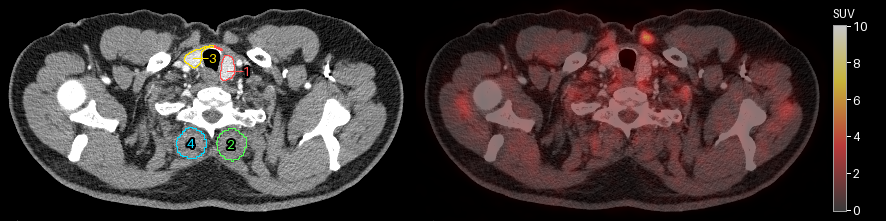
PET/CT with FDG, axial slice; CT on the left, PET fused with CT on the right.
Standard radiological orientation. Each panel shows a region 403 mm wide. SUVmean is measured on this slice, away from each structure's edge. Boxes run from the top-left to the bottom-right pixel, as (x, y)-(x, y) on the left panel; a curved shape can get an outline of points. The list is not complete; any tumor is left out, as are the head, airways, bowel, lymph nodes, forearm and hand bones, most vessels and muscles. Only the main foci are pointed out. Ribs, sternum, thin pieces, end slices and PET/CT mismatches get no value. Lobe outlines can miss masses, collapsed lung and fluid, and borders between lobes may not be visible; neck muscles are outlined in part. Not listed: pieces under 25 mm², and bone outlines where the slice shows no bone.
Level of the thoracic inlet.
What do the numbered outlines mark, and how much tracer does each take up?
1: left thyroid lobe
2: left deep back muscles, SUVmean 1.1
3: right thyroid lobe
4: right deep back muscles, SUVmean 1.2
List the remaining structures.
Left clavicle: (248, 48)-(271, 68); SUVmean 0.8
Right clavicle: (147, 52)-(169, 72); SUVmean 1.0
Right humerus: (56, 79)-(89, 114); SUVmean 0.6
Left scapula: (303, 99)-(349, 169); SUVmean 0.9
Right scapula: outline (90, 98) (101, 116) (118, 122) (112, 131) (92, 129) (78, 159) (71, 160) (68, 156) (71, 145) (85, 128) (69, 114) (80, 109); SUVmean 1.0
Vertebrae (parts of two levels): (197, 88)-(230, 99) and outline (196, 99) (209, 107) (199, 115) (210, 125) (224, 116) (216, 108) (230, 102) (234, 110) (249, 114) (255, 122) (252, 126) (233, 122) (217, 127) (210, 136) (203, 127) (177, 118) (180, 111) (192, 107); SUVmean 1.4
Right rib: (156, 102)-(185, 114)
Left rib: (246, 110)-(264, 121)
There is a focus of increased uptake in the lower neck, left of the midline (peak SUV 5.3 in this picture), at (225, 31)-(236, 44). There is a focus of increased uptake in the lower neck, near the midline, next to the left thyroid lobe and the spine (peak SUV 3.2 in this picture), at (222, 79)-(230, 88). There is a focus of increased uptake in the lower neck, left of the midline (peak SUV 3.2 in this picture), at (267, 89)-(271, 97). Focal uptake in the lower neck, right of the midline, next to the right thyroid lobe, at (193, 43)-(197, 51): peak SUV 3.0 in this picture. There is a focus of increased uptake at the level of the lower neck, 16 cm right of the midline (peak SUV 3.0 in this picture), at (43, 100)-(50, 112). A focus of increased uptake lies in the lower neck, near the midline, next to the spine, at (198, 77)-(203, 86); peak SUV 2.8 in this picture.